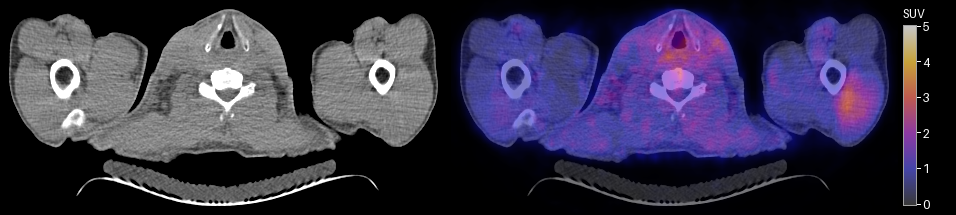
FDG PET/CT, axial view; left: CT; right: fused PET/CT.
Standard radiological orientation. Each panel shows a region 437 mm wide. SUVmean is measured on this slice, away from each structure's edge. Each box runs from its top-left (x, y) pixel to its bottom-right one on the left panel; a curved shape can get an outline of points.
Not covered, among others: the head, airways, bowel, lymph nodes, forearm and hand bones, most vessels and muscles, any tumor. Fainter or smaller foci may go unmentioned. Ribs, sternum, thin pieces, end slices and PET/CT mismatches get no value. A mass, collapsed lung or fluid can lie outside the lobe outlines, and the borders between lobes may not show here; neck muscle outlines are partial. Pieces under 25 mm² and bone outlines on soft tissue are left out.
Middle of the neck.
Anatomy and uptake:
Left paraspinal muscles (part): (237, 111) to (245, 121)
Right paraspinal muscles (part): (198, 113) to (211, 126)
Left humerus: (369, 59) to (394, 94); mean SUV 0.8
Right humerus: (50, 58) to (79, 99); mean SUV 0.7
Right scapula: (62, 109) to (83, 129)
Cervical vertebrae (parts of two levels): (215, 69) to (238, 83) and outline (213, 73) (222, 84) (232, 84) (241, 75) (238, 88) (227, 86) (214, 89) (221, 101) (231, 102) (242, 87) (249, 84) (254, 84) (254, 92) (238, 98) (226, 109) (214, 98) (204, 97) (199, 92) (201, 82) (213, 86) (210, 78)
There is a focus of increased uptake in the left arm or shoulder (SUV up to 3.1 here), at (390, 88) to (403, 113). There is a focus of increased uptake in the middle of the neck, near the midline, in front of the spine (SUV up to 3.0 here), at (214, 52) to (222, 59).